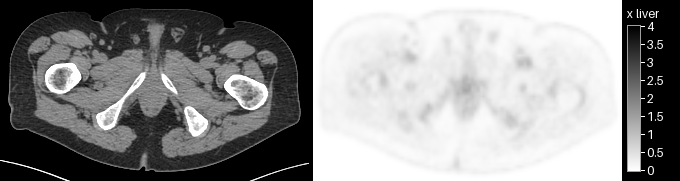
FDG PET/CT, axial slice; left: CT; right: PET, darker meaning more uptake.
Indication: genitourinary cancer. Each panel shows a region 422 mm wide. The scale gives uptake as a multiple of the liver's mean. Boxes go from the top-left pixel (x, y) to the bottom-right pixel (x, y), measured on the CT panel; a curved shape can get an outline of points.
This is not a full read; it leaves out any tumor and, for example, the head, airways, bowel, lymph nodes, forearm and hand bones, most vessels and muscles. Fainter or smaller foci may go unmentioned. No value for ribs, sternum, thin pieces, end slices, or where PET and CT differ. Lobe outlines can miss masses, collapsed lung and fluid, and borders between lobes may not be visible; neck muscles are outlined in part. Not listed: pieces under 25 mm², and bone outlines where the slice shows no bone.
The slice passes through the pelvis.
Left gluteus maximus outline (261, 110) (265, 110) (267, 116) (259, 127) (211, 149) (172, 156) (167, 155) (165, 151) (164, 142) (170, 133) (178, 131) (189, 138) (199, 139) (227, 119): about 0.2 x liver. The right gluteus maximus is at outline (42, 96) (57, 104) (72, 108) (77, 116) (92, 128) (103, 132) (127, 129) (133, 134) (133, 138) (125, 148) (115, 150) (80, 137) (70, 129) (39, 115) (37, 103), about 0.2 x liver. The left iliopsoas muscle is at (217, 64) to (236, 77), about 0.3 x liver. Right iliopsoas muscle, (74, 56) to (88, 70), about 0.3 x liver. Left ischium, (185, 106) to (207, 136), about 0.6 x liver. Left ischiopubic ramus at outline (160, 72) (162, 72) (172, 83) (176, 90) (176, 95) (169, 91) (162, 77) (160, 76). Right ischiopubic ramus and ischium outline (144, 72) (141, 83) (124, 98) (114, 125) (108, 129) (100, 127) (96, 117) (98, 113) (117, 103) (128, 92) (135, 79): about 0.6 x liver. Left femur, (224, 74) to (267, 109), about 0.3 x liver. The right femur is at (45, 63) to (80, 93), about 0.5 x liver.